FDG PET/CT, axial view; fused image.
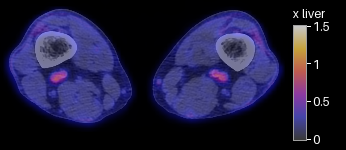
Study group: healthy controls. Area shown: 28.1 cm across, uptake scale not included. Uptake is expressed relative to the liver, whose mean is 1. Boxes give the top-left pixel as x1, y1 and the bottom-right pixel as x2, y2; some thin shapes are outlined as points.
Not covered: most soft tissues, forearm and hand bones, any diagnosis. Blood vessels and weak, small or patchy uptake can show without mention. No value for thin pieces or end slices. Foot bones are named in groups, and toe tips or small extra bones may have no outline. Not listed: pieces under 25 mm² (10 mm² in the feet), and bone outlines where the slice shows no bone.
Thigh level.
The left femur is at x1=216 y1=33 x2=254 y2=70, mean uptake 0.1 times the liver's. Right femur, x1=35 y1=31 x2=76 y2=67, mean uptake 0.1 times the liver's.